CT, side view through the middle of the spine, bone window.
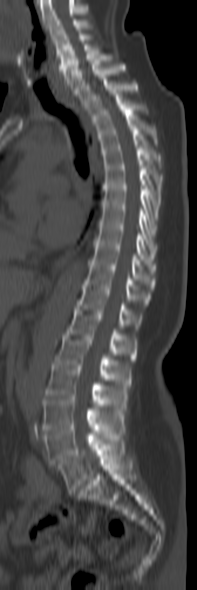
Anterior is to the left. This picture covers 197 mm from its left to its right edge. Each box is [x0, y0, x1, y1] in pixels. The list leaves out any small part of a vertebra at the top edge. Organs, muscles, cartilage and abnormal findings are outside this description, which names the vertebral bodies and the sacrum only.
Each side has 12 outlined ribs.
Levels are numbered from the top of the neck down, with 7 cervical, then 12 thoracic (whether or not they carry ribs), then lumbar. Counted this way, this spine has six lumbar vertebrae, the last being L6. Other ways of numbering can give other names.
Vertebral levels from the top down:
- C2: [40, 0, 56, 29] (cut by the top edge)
- C3: [50, 24, 62, 35]
- C4: [56, 38, 69, 50]
- C5: [61, 50, 74, 64]
- C6: [62, 65, 78, 79]
- C7: [70, 78, 83, 91]
- T1: [80, 90, 92, 101]
- T2: [88, 103, 103, 115]
- T3: [96, 119, 113, 134]
- T4: [100, 135, 119, 150]
- T5: [104, 155, 123, 169]
- T6: [106, 170, 124, 184]
- T7: [104, 185, 126, 204]
- T8: [102, 210, 124, 224]
- T9: [97, 230, 121, 244]
- T10: [94, 249, 117, 264]
- T11: [88, 270, 113, 289]
- T12: [81, 290, 107, 311]
- L1: [69, 314, 99, 336]
- L2: [56, 339, 88, 364]
- L3: [47, 370, 78, 394]
- L4: [45, 400, 74, 426]
- L5: [46, 430, 76, 460]
- L6: [62, 460, 90, 490]
- Sacrum and coccyx: [79, 470, 163, 579]